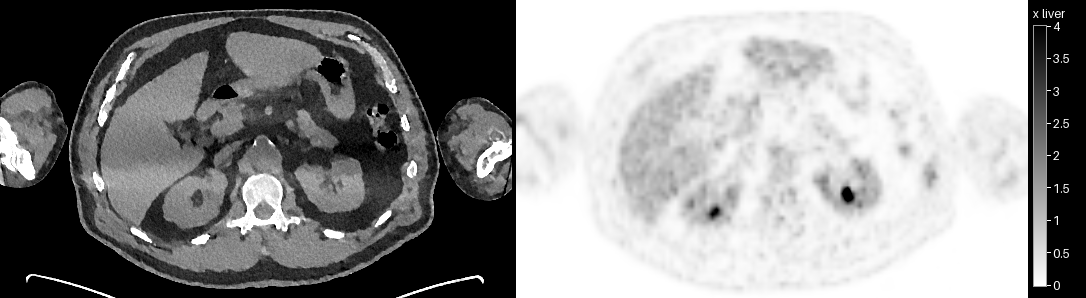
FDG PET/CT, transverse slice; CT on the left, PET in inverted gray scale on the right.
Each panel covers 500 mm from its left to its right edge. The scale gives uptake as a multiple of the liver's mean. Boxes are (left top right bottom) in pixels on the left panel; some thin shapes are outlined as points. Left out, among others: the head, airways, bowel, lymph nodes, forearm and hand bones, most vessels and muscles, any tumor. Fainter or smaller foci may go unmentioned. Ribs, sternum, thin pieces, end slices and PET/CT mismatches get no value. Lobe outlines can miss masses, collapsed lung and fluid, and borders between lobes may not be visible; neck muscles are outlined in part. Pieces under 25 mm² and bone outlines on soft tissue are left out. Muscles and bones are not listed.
The slice passes through the abdomen.
Gallbladder: (170 123 183 136). Left kidney, (296 159 364 211), mean uptake 1.5 times the liver's. Right kidney (163 174 226 227): mean uptake 1.3 times the liver's. Liver, (103 53 206 224) and (226 31 321 87), mean uptake on this slice 1.0 times the whole liver's mean. The pancreas is at (296 109 335 148) and (224 103 243 116), mean uptake 0.6 times the liver's. The stomach is at (304 54 354 116) and outline 296,74 298,79 294,84 282,85 277,89 256,90 243,98 238,98 230,87 233,80 252,77 259,85 268,88, mean uptake 0.3 times the liver's. The aorta is at (249 140 278 168), mean uptake 0.8 times the liver's. Inferior vena cava: (215 143 235 161). Portal and splenic vein (212 116 240 135) and (284 120 295 130): mean uptake 0.8 times the liver's.
Increased uptake in or close to the left kidney lies at (325 186 339 204); peak above 4 times the liver's mean, the top of the scale. Increased uptake in or close to the right kidney lies at (191 205 204 219); peak above 4 times the liver's mean, the top of the scale.